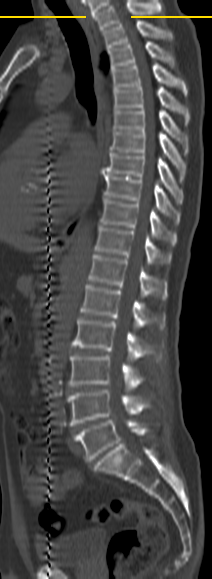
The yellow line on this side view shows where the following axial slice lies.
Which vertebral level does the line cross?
The line crosses the T1 vertebral body.
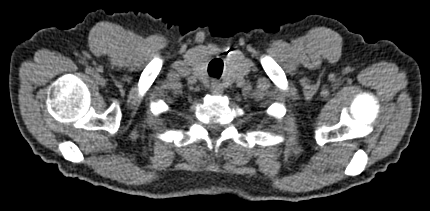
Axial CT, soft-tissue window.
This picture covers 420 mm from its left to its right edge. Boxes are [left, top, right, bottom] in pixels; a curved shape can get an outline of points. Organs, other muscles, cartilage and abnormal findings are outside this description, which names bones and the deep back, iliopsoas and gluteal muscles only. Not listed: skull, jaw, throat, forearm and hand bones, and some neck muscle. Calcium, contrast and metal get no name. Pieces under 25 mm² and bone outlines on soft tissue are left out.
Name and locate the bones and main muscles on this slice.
Anatomy:
T1 vertebra: [196, 97, 232, 123] and [194, 130, 232, 152]
Part of T2: [174, 125, 204, 146] and [224, 127, 253, 147]
Left clavicle: [262, 57, 287, 94]
Right clavicle: [137, 59, 160, 99]
Left humerus: [345, 92, 379, 130]
Right humerus: [45, 74, 91, 124]
Left scapula: [315, 108, 370, 144] and [346, 150, 368, 174]
Right scapula: [74, 102, 120, 132] and [58, 142, 82, 161]
Left deep back muscles: [221, 142, 250, 169]
Right deep back muscles: [179, 142, 207, 166]
Right ribs: [151, 102, 167, 113] and [161, 131, 177, 141]
Left ribs: [267, 104, 284, 116] and [249, 131, 281, 144]